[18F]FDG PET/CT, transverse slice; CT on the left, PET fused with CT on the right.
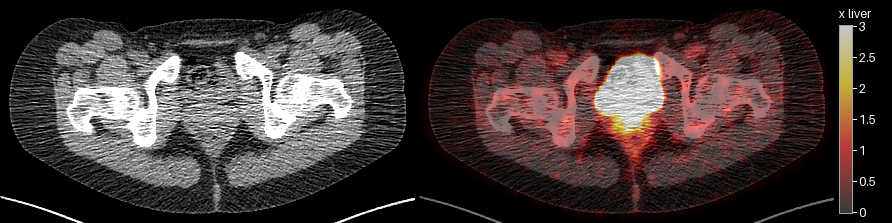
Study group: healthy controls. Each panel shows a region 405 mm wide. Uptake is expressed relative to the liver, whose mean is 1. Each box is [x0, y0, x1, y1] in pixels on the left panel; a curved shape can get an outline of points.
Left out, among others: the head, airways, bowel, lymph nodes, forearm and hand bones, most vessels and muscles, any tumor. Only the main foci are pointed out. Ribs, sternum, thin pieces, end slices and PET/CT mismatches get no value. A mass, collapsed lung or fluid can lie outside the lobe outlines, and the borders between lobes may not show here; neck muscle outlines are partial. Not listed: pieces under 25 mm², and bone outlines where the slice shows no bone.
The slice passes through the pelvis.
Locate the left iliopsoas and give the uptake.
At [289, 46, 321, 71]; mean uptake 0.3 times the liver's.
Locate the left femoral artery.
At [278, 45, 285, 50].
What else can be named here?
Right femoral artery: [128, 51, 136, 57]
Right acetabulum, superior pubic ramus and ischium: outline 174,54 182,58 176,79 173,82 160,81 154,86 156,138 148,147 140,147 135,144 128,123 135,112 149,105 145,85 149,77; mean uptake 0.7 times the liver's
Right iliopsoas: [98, 55, 127, 79]; mean uptake 0.3 times the liver's
Left femoral vein: [265, 45, 277, 56]
Urinary bladder: [215, 61, 235, 98] and [196, 93, 205, 98]; peak over 3 x liver, where the scale ends
Left acetabulum, superior pubic ramus and ischium: outline 237,51 244,52 271,72 270,99 279,100 296,112 294,121 281,138 269,138 266,134 262,80 254,74 243,79 240,63 232,57; mean uptake 0.6 times the liver's
Left femur: [277, 73, 352, 118]; mean uptake 0.5 times the liver's
Right gluteus maximus: [65, 131, 196, 185]; mean uptake 0.2 times the liver's
Right femur: [66, 85, 139, 132]; mean uptake 0.5 times the liver's
Right femoral vein: [135, 51, 148, 62]
Left gluteus maximus: [229, 120, 359, 185]; mean uptake 0.2 times the liver's
Increased uptake in or close to the urinary bladder lies at [175, 54, 244, 133]; peak over 3 x liver, where the scale ends. The bladder's area of uptake on PET is larger than its outline on the CT.